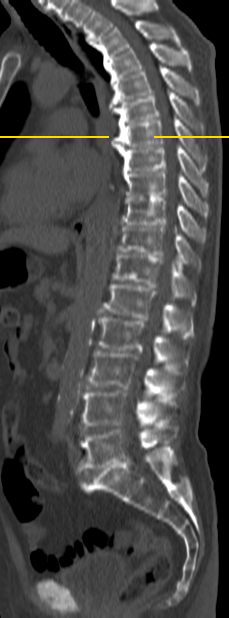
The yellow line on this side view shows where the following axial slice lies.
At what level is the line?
Level: T7.
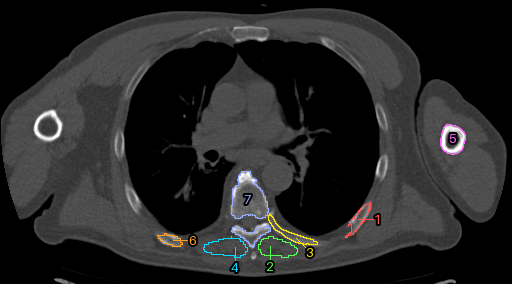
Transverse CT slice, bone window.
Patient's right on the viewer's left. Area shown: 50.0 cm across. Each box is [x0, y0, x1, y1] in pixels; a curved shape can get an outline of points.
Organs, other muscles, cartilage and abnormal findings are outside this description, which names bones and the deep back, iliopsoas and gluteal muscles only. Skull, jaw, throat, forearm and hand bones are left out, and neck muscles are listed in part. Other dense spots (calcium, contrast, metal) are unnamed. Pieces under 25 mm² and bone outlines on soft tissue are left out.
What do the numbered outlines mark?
1: left rib 7
2: left paraspinal muscles
3: left rib 8
4: right paraspinal muscles
5: left humerus
6: right rib 7
7: T7
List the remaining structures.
Part of T6: [251, 252, 256, 258]
Part of T8: [257, 222, 267, 226]
Left rib 4: [327, 41, 365, 74]
Left rib 5: [375, 104, 387, 130]
Left rib 6: [375, 155, 387, 181]
Right rib 4: [124, 65, 148, 98]
Right rib 5: [115, 131, 123, 160]
Right rib 6: [126, 185, 140, 214]
Sternum: [231, 25, 269, 41]
Right humerus: [33, 109, 62, 142]